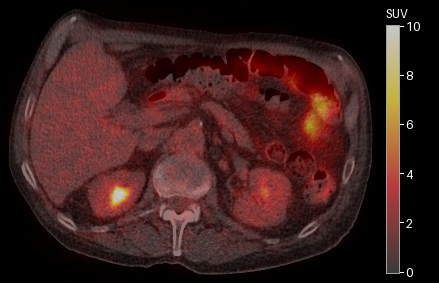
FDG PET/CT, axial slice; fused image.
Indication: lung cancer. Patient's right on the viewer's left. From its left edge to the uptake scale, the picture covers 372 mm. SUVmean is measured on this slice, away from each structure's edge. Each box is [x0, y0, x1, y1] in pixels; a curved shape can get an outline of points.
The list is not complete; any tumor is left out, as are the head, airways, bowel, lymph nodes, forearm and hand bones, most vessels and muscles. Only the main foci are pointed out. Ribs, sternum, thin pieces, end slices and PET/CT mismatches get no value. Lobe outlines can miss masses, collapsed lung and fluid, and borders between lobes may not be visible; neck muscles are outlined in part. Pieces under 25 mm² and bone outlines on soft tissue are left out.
The slice passes through the abdomen.
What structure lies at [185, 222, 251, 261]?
Left paraspinal muscles, mean SUV 0.7.
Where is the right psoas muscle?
At [145, 185, 152, 199].
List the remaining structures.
Left psoas muscle: [210, 189, 215, 202]
Liver: [30, 39, 138, 204] and [113, 45, 132, 50]; mean SUV 1.6
Right kidney: [88, 169, 144, 216]; mean SUV 3.6
Stomach with its contents: [172, 88, 187, 99]
Aorta: [175, 126, 204, 151]; mean SUV 1.7
Right paraspinal muscles: [102, 222, 169, 253]; mean SUV 0.7
Left kidney: [233, 168, 291, 225]; mean SUV 2.5
Vertebrae (parts of two levels): outline 159,166 163,169 163,178 170,185 174,183 192,191 205,183 209,187 197,198 161,196 153,184 153,174 and [159, 205, 164, 216] and [192, 205, 200, 221] and [164, 211, 192, 255]; mean SUV 1.2
Pancreas: outline 204,102 215,102 232,112 247,132 251,148 239,145 233,132 227,130 211,111 202,107; mean SUV 1.7
IVC: [138, 129, 167, 150]; mean SUV 1.4
Left ribs: [342, 157, 354, 182] and [299, 222, 318, 236]
Right ribs: [25, 94, 34, 116] and [22, 162, 35, 187] and [58, 216, 75, 228] and [91, 226, 107, 230]
Portal or splenic vein: [113, 103, 175, 128] and [221, 128, 232, 141]; mean SUV 1.6
On PET there is increased uptake at [261, 187, 268, 197], in or next to the left kidney (SUV up to 4.9 here). On PET there is increased uptake at [109, 184, 130, 208], in or next to the right kidney (peak above the display maximum of SUV 10).
There is increased uptake outside the named organs at [303, 91, 334, 140] and [289, 78, 296, 86] (highest among them: SUV up to 6.9 here).